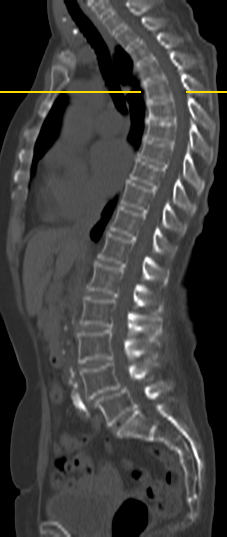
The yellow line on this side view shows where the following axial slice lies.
Level: T5.
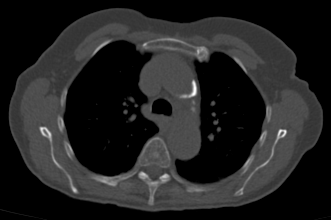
Axial CT, bone window.
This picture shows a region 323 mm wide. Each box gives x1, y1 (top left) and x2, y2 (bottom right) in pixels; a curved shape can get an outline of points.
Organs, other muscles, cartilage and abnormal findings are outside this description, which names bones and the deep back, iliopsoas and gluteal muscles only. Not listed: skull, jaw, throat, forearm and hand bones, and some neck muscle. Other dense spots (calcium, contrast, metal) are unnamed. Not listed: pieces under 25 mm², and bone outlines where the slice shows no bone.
On this slice:
- T5 vertebra: x1=139 y1=137 x2=170 y2=167 and x1=139 y1=176 x2=170 y2=204
- Part of T6: x1=139 y1=171 x2=147 y2=176 and x1=160 y1=174 x2=168 y2=178
- Left 2nd rib: x1=234 y1=57 x2=247 y2=73
- Left 3rd rib: x1=266 y1=106 x2=270 y2=122
- Left 4th rib: x1=260 y1=131 x2=265 y2=145
- Left 5th rib: x1=240 y1=156 x2=253 y2=175
- Left 6th rib: x1=186 y1=185 x2=204 y2=191 and x1=171 y1=171 x2=183 y2=182
- Right 2nd rib: x1=91 y1=39 x2=111 y2=56
- Right 3rd rib: x1=62 y1=89 x2=67 y2=105
- Right 4th rib: x1=59 y1=115 x2=64 y2=131
- Right 5th rib: x1=65 y1=142 x2=73 y2=159
- Right 6th rib: x1=92 y1=164 x2=138 y2=185
- Sternum: x1=143 y1=37 x2=199 y2=57
- Left scapula: outline 279,129 286,130 286,133 277,141 271,158 253,173 245,184 242,193 236,194 251,172 269,157
- Right scapula: outline 43,126 50,130 54,157 70,176 76,192 72,190 65,173 54,163 50,143 39,129
- Left deep back muscles: x1=157 y1=185 x2=184 y2=199
- Right deep back muscles: x1=122 y1=182 x2=147 y2=196